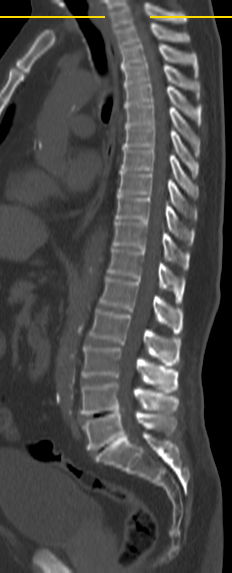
The yellow line on this side view shows where the following axial slice lies.
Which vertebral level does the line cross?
The line crosses the T1 vertebral body.
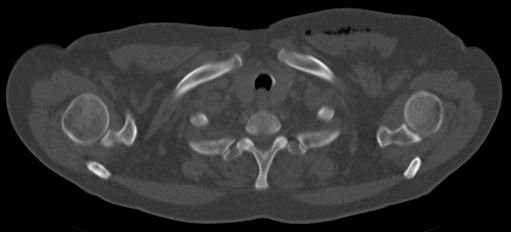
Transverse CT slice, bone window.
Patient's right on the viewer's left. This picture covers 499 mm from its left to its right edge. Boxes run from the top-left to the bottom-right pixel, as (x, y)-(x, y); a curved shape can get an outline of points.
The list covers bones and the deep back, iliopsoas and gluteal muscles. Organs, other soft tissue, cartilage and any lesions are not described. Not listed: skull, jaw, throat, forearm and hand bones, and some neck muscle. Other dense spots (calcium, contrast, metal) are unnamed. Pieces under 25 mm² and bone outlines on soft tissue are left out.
Labeled structures:
T1 vertebra: outline (275, 139) (285, 141) (285, 146) (274, 153) (268, 166) (265, 176) (267, 186) (257, 188) (255, 183) (260, 167) (254, 153) (243, 149) (243, 146) (253, 143) (257, 149) (267, 150) and (246, 112)-(280, 134)
Part of T2: (223, 138)-(251, 160) and (277, 136)-(305, 154)
Left 1st rib: (317, 107)-(333, 120)
Left 2nd rib: (296, 130)-(339, 148)
Right 1st rib: (191, 113)-(208, 126)
Right 2nd rib: (189, 138)-(236, 154)
Left clavicle: (278, 49)-(336, 83)
Right clavicle: outline (234, 54) (241, 59) (240, 67) (173, 98) (176, 86) (190, 72) (210, 62) (227, 60)
Left humerus: (403, 90)-(444, 137)
Right humerus: (61, 93)-(109, 145)
Left scapula: (377, 122)-(424, 146) and (404, 156)-(421, 178)
Right scapula: (96, 112)-(136, 147) and (86, 161)-(109, 179)
Left deep back muscles: (271, 153)-(303, 185)
Right deep back muscles: (221, 155)-(256, 183)